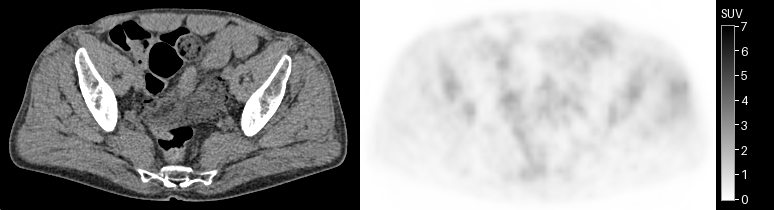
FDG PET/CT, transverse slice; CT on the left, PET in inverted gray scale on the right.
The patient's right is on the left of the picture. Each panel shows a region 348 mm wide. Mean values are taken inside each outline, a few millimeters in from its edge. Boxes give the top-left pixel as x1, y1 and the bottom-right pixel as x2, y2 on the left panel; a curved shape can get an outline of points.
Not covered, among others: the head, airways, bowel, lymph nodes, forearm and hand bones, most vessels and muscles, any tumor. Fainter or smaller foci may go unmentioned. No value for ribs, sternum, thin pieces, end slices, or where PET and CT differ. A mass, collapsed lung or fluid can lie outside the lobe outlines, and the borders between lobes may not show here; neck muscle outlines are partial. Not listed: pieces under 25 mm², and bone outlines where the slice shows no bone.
Pelvic level.
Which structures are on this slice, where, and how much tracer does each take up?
Left external iliac artery at x1=223 y1=64 x2=233 y2=77. The right external iliac artery is at x1=134 y1=66 x2=139 y2=72. Right external iliac vein: x1=132 y1=73 x2=142 y2=89. The left gluteus maximus is at outline 326,138 335,141 336,151 321,162 260,174 230,188 216,185 217,178 231,167 265,150 292,149, SUVmean about 0.4. Right gluteus maximus, outline 31,117 60,135 121,158 135,172 139,185 129,188 88,169 26,156 20,148 20,135, SUVmean about 0.4. Left gluteus medius x1=262 y1=61 x2=330 y2=145: SUVmean about 1.2. The right gluteus medius is at x1=31 y1=58 x2=73 y2=131, SUVmean about 0.5. Left gluteus minimus, outline 297,60 304,63 298,92 284,116 273,123 271,120 285,99, SUVmean about 0.9. Right gluteus minimus outline 62,50 70,52 74,86 93,122 74,111 60,88 57,67: SUVmean about 0.8. The left iliopsoas is at x1=231 y1=40 x2=287 y2=97, SUVmean about 0.5. Right iliopsoas, x1=78 y1=36 x2=130 y2=91, SUVmean about 0.6. Left hip bone x1=242 y1=55 x2=290 y2=136: SUVmean about 1.4. Right ilium, x1=75 y1=47 x2=116 y2=131, SUVmean about 1.4. Sacrum, x1=139 y1=166 x2=216 y2=186, SUVmean about 1.2.